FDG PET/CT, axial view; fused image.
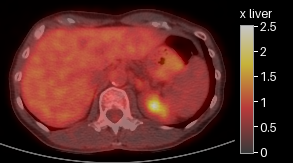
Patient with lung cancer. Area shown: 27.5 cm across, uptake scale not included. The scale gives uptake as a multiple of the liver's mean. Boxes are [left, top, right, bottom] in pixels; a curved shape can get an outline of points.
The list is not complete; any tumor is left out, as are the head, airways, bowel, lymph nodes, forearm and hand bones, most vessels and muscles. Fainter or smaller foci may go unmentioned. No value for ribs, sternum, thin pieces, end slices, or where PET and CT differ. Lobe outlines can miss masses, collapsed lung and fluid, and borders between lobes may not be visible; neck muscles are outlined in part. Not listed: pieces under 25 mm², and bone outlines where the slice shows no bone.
Level of the lung bases and upper abdomen.
Structures:
Left adrenal gland: [135, 78, 144, 89]
Left kidney: [144, 96, 157, 113]
Liver: [22, 27, 166, 126]; mean uptake on this slice 1.0 times the whole liver's mean
Left lower lobe: outline 203,44 207,49 213,68 213,95 207,107 198,117 186,125 178,127 177,124 189,122 199,112 210,93 210,70
Spleen: [160, 56, 209, 116]; mean uptake 0.7 times the liver's
Stomach: [146, 46, 182, 81]; mean uptake 1.0 times the liver's
Aorta: [109, 69, 126, 85]; mean uptake 0.8 times the liver's
Inferior vena cava: [90, 70, 103, 85]
Left deep back muscles: [121, 125, 172, 147]; mean uptake 0.3 times the liver's
Right deep back muscles: [57, 129, 112, 147]; mean uptake 0.4 times the liver's
Right psoas: [91, 108, 95, 116]
Vertebra: [90, 87, 141, 131]; mean uptake 0.8 times the liver's
Right ribs: [22, 48, 28, 57] and [15, 72, 20, 80] and [17, 97, 22, 107] and [36, 122, 47, 130]
Left ribs: [215, 70, 220, 79] and [210, 96, 216, 107] and [186, 120, 195, 127] and [161, 127, 171, 128]
Increased uptake in or close to the left kidney lies at [151, 102, 157, 109]; peak uptake 2.4 times the liver's mean.